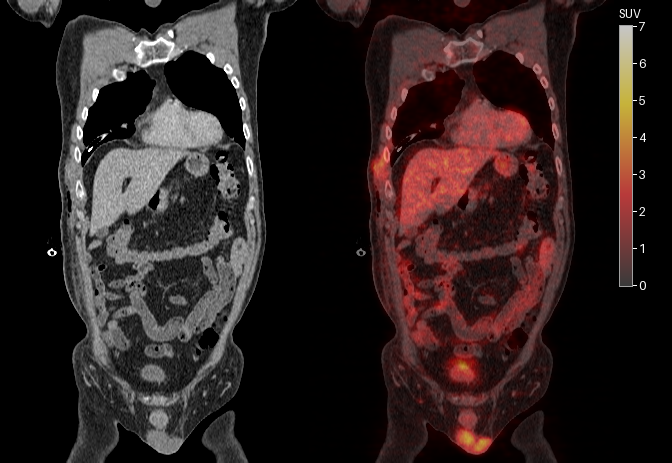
18F-FDG PET/CT, coronal slice; CT on the left, PET fused with CT on the right.
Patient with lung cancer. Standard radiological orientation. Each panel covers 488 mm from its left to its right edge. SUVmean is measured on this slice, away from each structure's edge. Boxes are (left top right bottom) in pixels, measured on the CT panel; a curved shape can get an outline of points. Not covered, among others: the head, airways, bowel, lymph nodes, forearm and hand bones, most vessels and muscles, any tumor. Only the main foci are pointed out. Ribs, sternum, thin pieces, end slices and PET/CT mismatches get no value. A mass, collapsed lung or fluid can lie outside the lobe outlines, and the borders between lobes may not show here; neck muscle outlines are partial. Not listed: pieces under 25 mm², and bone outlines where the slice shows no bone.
The plane lies in the front part of the trunk.
The urinary bladder is at (141 366 164 380), peak SUV 4.3 in this picture. The gallbladder is at (95 227 107 237). Liver (90 148 189 235): SUVmean 2.2. The right middle lobe is at (82 112 140 162), SUVmean 0.5. Left upper lobe, (165 52 244 147), SUVmean 0.3. Right upper lobe (88 71 154 113): SUVmean 0.5. The pancreas is at (172 195 176 200). Stomach, (185 154 209 175) and (146 189 169 211), SUVmean 1.6. Myocardium (179 109 223 145): SUVmean 1.8. Left ventricle (190 114 217 141): SUVmean 1.9. Right ventricle (143 99 194 149): SUVmean 1.5. The left clavicle is at (168 32 172 36). Sternum: (135 37 172 65). Right ribs: (114 69 121 80) and (92 90 98 100) and (82 109 86 119) and (77 127 82 138) and (74 148 80 162) and (75 180 82 194). Left ribs: (207 52 213 63) and (224 66 231 74) and (231 77 238 87) and (240 97 244 110) and (242 124 248 138) and (246 157 252 175).
Increased uptake in or close to the urinary bladder lies at (152 364 155 366); peak SUV 4.3 in this picture.
There is a focus of increased uptake in the region below the hip bones, near the midline (peak SUV 4.5 in this picture), at (155 433 162 441). A focus of increased uptake lies in the region below the hip bones, left of the midline, at (171 441 175 443); peak SUV 4.4 in this picture.